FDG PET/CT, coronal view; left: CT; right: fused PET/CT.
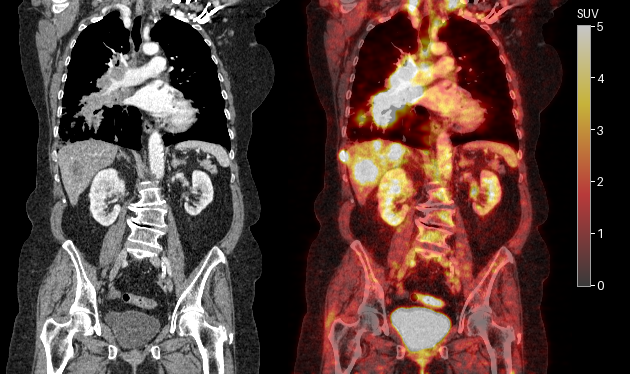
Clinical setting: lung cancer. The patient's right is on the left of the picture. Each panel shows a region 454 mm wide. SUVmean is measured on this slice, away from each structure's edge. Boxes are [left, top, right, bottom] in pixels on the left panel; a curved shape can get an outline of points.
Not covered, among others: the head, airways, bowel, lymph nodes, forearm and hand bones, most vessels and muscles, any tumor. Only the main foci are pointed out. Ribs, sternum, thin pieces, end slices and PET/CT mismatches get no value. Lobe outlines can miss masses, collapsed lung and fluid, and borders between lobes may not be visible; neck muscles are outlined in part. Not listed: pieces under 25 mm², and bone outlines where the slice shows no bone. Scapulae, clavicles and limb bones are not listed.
The plane lies in the middle of the trunk.
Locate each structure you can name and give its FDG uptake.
Outlined structures:
Left adrenal gland: [171, 153, 185, 168]
Right adrenal gland: [116, 148, 129, 162]
Left kidney: [184, 170, 212, 214]; SUVmean about 3.5
Right kidney: [88, 169, 124, 225]; SUVmean about 3.8
Liver: outline 91,139 109,142 103,143 96,154 89,154 94,165 98,163 96,160 98,157 103,162 107,161 107,163 92,175 89,184 79,194 76,203 71,205 61,179 59,149 73,142 89,140 84,143 85,149 89,152 93,147 and [110, 153, 115, 163] and [112, 144, 118, 149]; SUVmean about 2.7
Left lower lobe: [163, 86, 229, 149]; SUVmean about 0.5
Right lower lobe: [91, 105, 140, 147] and [59, 90, 92, 141]; SUVmean about 1.0
Right middle lobe: [91, 89, 98, 91]
Left upper lobe: [151, 16, 219, 96]; SUVmean about 0.6
Right upper lobe: [64, 11, 128, 92]; SUVmean about 0.5
Pancreas: [201, 160, 215, 173]
Spleen: outline 186,140 202,140 203,142 221,146 229,160 228,164 222,166 214,154 200,147 176,147 179,142 185,142; SUVmean about 2.6
Myocardium: [168, 96, 197, 131]; SUVmean about 2.2
Left atrium: [132, 84, 174, 116]; SUVmean about 2.7
Left ventricle: [170, 101, 183, 118]
Aorta: [149, 132, 164, 178] and [143, 42, 157, 53]; SUVmean about 3.0
Left iliac or femoral artery: [162, 255, 171, 276]
Left iliac or femoral vein: [149, 255, 160, 266] and [166, 278, 172, 292]; SUVmean about 2.6
Right iliac or femoral vein: outline 123,247 126,249 125,259 119,265 113,279 109,281 110,271 116,262 119,251; SUVmean about 2.7
Pulmonary artery: [119, 56, 164, 86]; SUVmean about 2.7 away from the focus
Left gluteus medius: [214, 263, 229, 318]; SUVmean about 1.3
Right gluteus medius: [38, 250, 70, 321]; SUVmean about 1.2
Left gluteus minimus: [203, 276, 217, 320]; SUVmean about 1.2
Right gluteus minimus: outline 73,271 76,277 76,287 72,303 67,311 51,318 51,315 59,307 68,292 69,280; SUVmean about 1.5
Left iliopsoas: outline 169,214 178,236 183,277 186,278 197,263 204,259 195,277 180,294 176,292 166,252; SUVmean about 1.7
Right psoas: [100, 202, 126, 274]; SUVmean about 1.7
Right iliopsoas: [82, 260, 99, 287]; SUVmean about 1.5
Left hip bone: outline 214,245 223,254 224,262 219,262 213,266 204,280 199,299 203,311 201,314 189,313 181,319 177,319 174,330 170,332 172,315 179,297 196,277 and [149, 345, 159, 358]; SUVmean about 1.4
Right hip bone: outline 66,240 70,240 72,243 84,274 94,290 100,334 97,334 93,329 88,334 87,329 93,327 94,323 91,320 90,322 81,313 71,312 71,305 75,299 77,277 73,261 67,251 62,248 62,244 and [109, 345, 117, 358]; SUVmean about 1.1
Vertebrae (parts of four levels): [132, 189, 164, 205] and [129, 206, 165, 226] and [127, 219, 162, 248] and [128, 249, 154, 256]; SUVmean about 2.7
Right ribs: [91, 17, 101, 21] and [78, 24, 86, 30] and [71, 39, 74, 47] and [65, 56, 70, 65] and [61, 73, 66, 81] and [59, 90, 62, 98] and [57, 106, 60, 115] and [54, 127, 56, 135] and [51, 150, 58, 160] and [55, 174, 58, 181]
Left ribs: [174, 16, 187, 21] and [191, 24, 200, 29] and [204, 39, 209, 45] and [211, 56, 216, 63] and [218, 73, 223, 81] and [222, 90, 226, 98] and [224, 109, 229, 118] and [228, 129, 232, 138] and [229, 150, 233, 158] and [231, 174, 234, 181]
On PET there is increased uptake at [183, 188, 187, 193] and [197, 179, 205, 199], in or next to the left kidney (highest among them: peak over SUV 5, where the scale ends). Increased uptake in or close to the right kidney lies at [96, 208, 111, 223], [98, 197, 103, 205] and [99, 179, 111, 193]; highest among them: peak over SUV 5, where the scale ends.
Increased uptake in the chest, right of the midline, next to the right lower lobe and the pulmonary artery covers [84, 57, 136, 125] (peak over SUV 5, where the scale ends). There is a focus of increased uptake at the edge of a right rib (peak over SUV 5, where the scale ends), at [51, 150, 59, 161]. Focal uptake in the lower neck, right of the midline, at [119, 0, 129, 11]: peak over SUV 5, where the scale ends. A focus of increased uptake lies in the lower neck, left of the midline, at [159, 0, 174, 8]; peak over SUV 5, where the scale ends. A focus of increased uptake lies at the edge of the pulmonary artery, at [132, 62, 140, 71]; peak over SUV 5, where the scale ends. There is a focus of increased uptake in the chest, near the midline (peak SUV 4.9 in this picture), at [133, 48, 139, 55].
There is also increased uptake at [103, 307, 161, 351], [66, 159, 89, 183], [99, 144, 115, 159], [135, 295, 152, 304] and [91, 155, 96, 158] (highest among them: peak over SUV 5, where the scale ends).